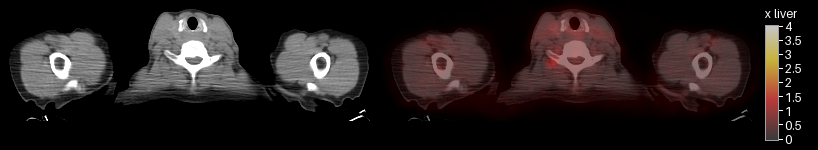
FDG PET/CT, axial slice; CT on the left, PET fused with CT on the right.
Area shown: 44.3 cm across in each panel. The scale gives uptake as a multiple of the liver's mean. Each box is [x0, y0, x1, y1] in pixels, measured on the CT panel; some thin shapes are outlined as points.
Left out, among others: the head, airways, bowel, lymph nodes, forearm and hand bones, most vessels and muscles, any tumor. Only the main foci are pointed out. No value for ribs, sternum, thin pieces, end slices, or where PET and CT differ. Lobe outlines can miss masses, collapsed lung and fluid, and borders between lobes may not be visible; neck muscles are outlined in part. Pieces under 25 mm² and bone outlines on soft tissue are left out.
Lower neck.
[{"structure": "left paraspinal muscles (part)", "location": "[197, 68, 217, 86]", "uptake": "about 0.3 x liver"}, {"structure": "right paraspinal muscles (part)", "location": "[165, 66, 186, 84]", "uptake": "about 0.4 x liver"}, {"structure": "left humerus", "location": "[311, 52, 329, 78]", "uptake": "about 0.3 x liver"}, {"structure": "right humerus", "location": "[50, 52, 70, 78]", "uptake": "about 0.5 x liver"}, {"structure": "left scapula", "location": "[309, 84, 315, 88]"}, {"structure": "right scapula", "location": "[67, 81, 75, 87]"}, {"structure": "cervical vertebrae (parts of two levels)", "location": "[185, 41, 201, 46] and outline 184,45 191,49 203,46 209,57 219,55 209,65 200,68 194,74 193,81 191,73 184,66 165,54 168,51 178,56"}]